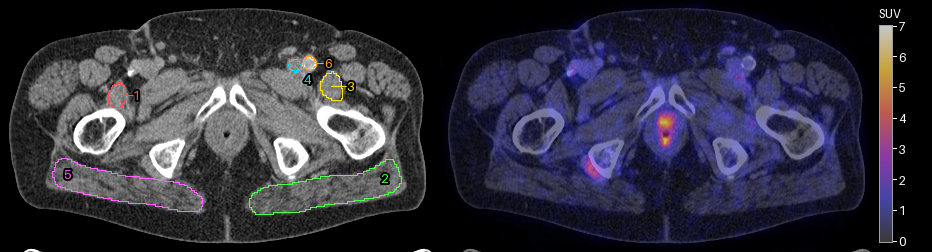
FDG PET/CT, axial view; left: CT; right: fused PET/CT.
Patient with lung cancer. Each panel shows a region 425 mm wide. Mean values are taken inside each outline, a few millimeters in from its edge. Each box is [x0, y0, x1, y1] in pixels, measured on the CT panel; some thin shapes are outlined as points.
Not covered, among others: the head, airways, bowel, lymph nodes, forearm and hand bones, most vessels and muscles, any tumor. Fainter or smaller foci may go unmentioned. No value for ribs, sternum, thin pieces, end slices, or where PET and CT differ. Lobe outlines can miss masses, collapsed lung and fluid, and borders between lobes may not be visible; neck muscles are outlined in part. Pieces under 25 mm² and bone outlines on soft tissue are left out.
Pelvis.
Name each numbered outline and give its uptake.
1: right iliopsoas, SUVmean 0.7
2: left gluteus maximus, SUVmean 0.5
3: left iliopsoas, SUVmean 0.8
4: left femoral vein
5: right gluteus maximus, SUVmean 0.5
6: left femoral artery
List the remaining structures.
Right femoral artery: [134, 62, 139, 69]
Left ischium: [274, 138, 307, 178]; SUVmean 0.9
Left pubic bone: [229, 84, 254, 120]; SUVmean 0.8
Right ischium: [149, 138, 185, 177]; SUVmean 1.1
Right pubic bone: [195, 85, 225, 123]; SUVmean 0.8
Left femur: [316, 105, 384, 159]; SUVmean 0.4
Right femur: [73, 108, 125, 154]; SUVmean 0.5
There is also increased uptake at [223, 136, 229, 144] (peak SUV 6.4 in this picture), outside the named organs. Uptake is also increased at [220, 117, 232, 127] (peak SUV 6.3 in this picture).